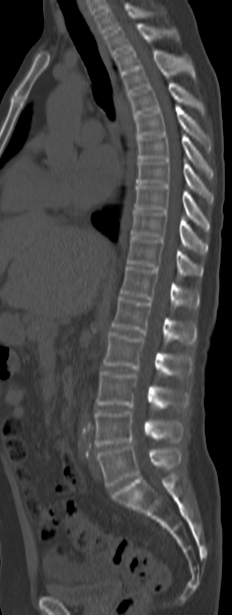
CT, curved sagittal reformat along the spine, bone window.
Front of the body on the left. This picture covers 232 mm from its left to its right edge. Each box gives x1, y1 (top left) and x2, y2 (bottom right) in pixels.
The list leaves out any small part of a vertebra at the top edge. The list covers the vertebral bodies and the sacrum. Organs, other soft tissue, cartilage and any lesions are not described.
Vertebral bodies, top to bottom:
- C7: x1=89 y1=0 x2=104 y2=10 (only partly shown)
- T1: x1=97 y1=12 x2=115 y2=31
- T2: x1=107 y1=30 x2=127 y2=51
- T3: x1=115 y1=51 x2=138 y2=73
- T4: x1=123 y1=69 x2=148 y2=89
- T5: x1=130 y1=90 x2=157 y2=113
- T6: x1=135 y1=112 x2=165 y2=134
- T7: x1=138 y1=135 x2=168 y2=158
- T8: x1=138 y1=162 x2=169 y2=183
- T9: x1=135 y1=186 x2=168 y2=209
- T10: x1=133 y1=213 x2=166 y2=236
- T11: x1=128 y1=239 x2=163 y2=266
- T12: x1=122 y1=267 x2=157 y2=296
- L1: x1=114 y1=299 x2=149 y2=331
- L2: x1=104 y1=333 x2=141 y2=365
- L3: x1=97 y1=372 x2=135 y2=404
- L4: x1=97 y1=411 x2=132 y2=443
- L5: x1=97 y1=447 x2=137 y2=484
- Sacrum and coccyx: x1=111 y1=474 x2=207 y2=602